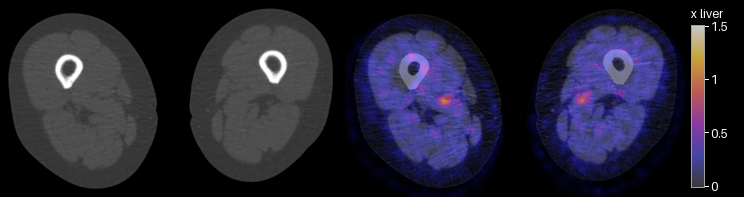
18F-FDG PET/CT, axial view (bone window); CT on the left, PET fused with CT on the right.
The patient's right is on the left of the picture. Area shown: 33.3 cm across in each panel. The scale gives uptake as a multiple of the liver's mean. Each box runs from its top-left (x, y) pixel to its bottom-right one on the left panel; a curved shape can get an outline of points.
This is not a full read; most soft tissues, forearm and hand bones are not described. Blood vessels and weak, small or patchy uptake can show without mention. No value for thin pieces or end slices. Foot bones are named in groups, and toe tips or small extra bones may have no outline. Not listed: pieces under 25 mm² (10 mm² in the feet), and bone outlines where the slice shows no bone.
Thighs.
[{"structure": "left femur", "location": "(258, 49) to (287, 84)", "uptake": "mean uptake 0.1 times the liver's"}, {"structure": "right femur", "location": "(54, 53) to (83, 89)", "uptake": "mean uptake 0.2 times the liver's"}]